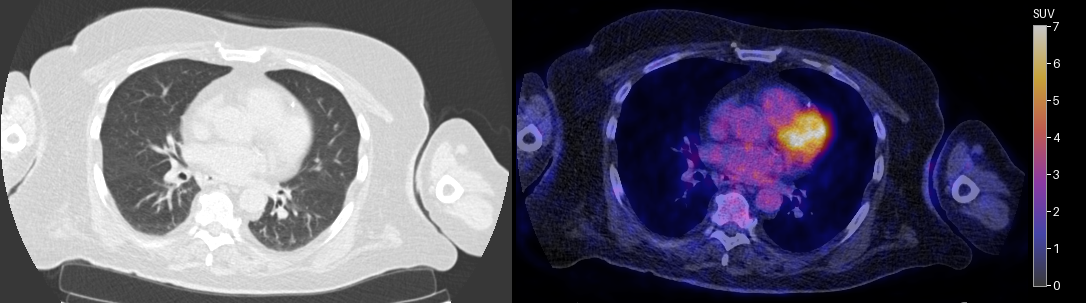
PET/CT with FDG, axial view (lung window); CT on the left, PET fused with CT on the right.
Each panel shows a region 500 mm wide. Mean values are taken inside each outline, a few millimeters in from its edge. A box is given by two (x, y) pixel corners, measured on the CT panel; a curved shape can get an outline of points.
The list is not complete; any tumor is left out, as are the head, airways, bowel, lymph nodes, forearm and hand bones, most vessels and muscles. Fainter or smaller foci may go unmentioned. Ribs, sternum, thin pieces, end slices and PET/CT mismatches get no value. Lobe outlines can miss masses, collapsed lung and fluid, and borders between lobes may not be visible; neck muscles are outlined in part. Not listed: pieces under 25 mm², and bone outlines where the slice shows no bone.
Chest.
[{"structure": "lower lobe of the left lung", "location": "(248, 189)-(345, 251) and (280, 182)-(286, 190)", "uptake": "mean SUV 0.7"}, {"structure": "lower lobe of the right lung", "location": "(106, 170)-(199, 235)", "uptake": "mean SUV 0.7"}, {"structure": "middle lobe of the right lung", "location": "(100, 90)-(193, 172)", "uptake": "mean SUV 0.5"}, {"structure": "upper lobe of the left lung", "location": "(264, 69)-(359, 194)", "uptake": "mean SUV 0.6"}, {"structure": "upper lobe of the right lung", "location": "(111, 59)-(231, 100) and outline (101, 141) (111, 160) (125, 172) (106, 181) (103, 175) (103, 145)", "uptake": "mean SUV 0.5"}, {"structure": "heart muscle", "location": "(260, 112)-(313, 163)", "uptake": "mean SUV 5.7"}, {"structure": "left atrium", "location": "(201, 144)-(265, 180)", "uptake": "mean SUV 2.6"}, {"structure": "right atrium", "location": "(194, 99)-(216, 131)", "uptake": "mean SUV 1.9"}, {"structure": "right ventricle", "location": "(240, 87)-(285, 126)", "uptake": "mean SUV 2.7"}, {"structure": "aorta", "location": "(214, 105)-(247, 140) and (240, 189)-(265, 212)", "uptake": "mean SUV 2.5"}, {"structure": "left paraspinal muscles", "location": "(217, 246)-(256, 271)", "uptake": "mean SUV 0.7"}, {"structure": "right paraspinal muscles", "location": "(171, 241)-(205, 261)", "uptake": "mean SUV 0.9"}, {"structure": "left humerus", "location": "(436, 175)-(462, 202)", "uptake": "mean SUV 0.9"}, {"structure": "right humerus", "location": "(1, 124)-(25, 151)", "uptake": "mean SUV 0.8"}, {"structure": "sternum", "location": "(220, 48)-(261, 61)"}, {"structure": "vertebrae (parts of two levels)", "location": "(198, 193)-(234, 228) and (195, 230)-(233, 249) and (206, 253)-(211, 265)", "uptake": "mean SUV 2.1"}, {"structure": "right ribs", "location": "(127, 55)-(163, 72) and (100, 82)-(114, 101) and (91, 118)-(100, 138) and (95, 165)-(106, 206)"}, {"structure": "left ribs", "location": "(314, 66)-(342, 89) and (358, 116)-(368, 140) and (357, 156)-(367, 181) and (321, 204)-(351, 245) and (233, 223)-(248, 245)"}]